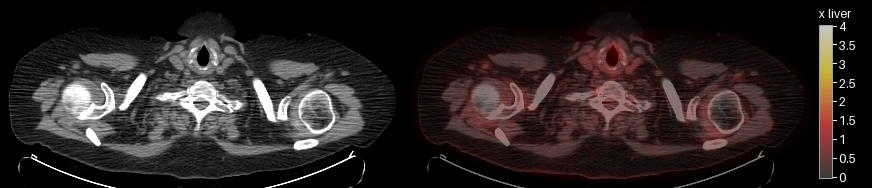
18F-FDG PET/CT, axial slice; left: CT; right: fused PET/CT.
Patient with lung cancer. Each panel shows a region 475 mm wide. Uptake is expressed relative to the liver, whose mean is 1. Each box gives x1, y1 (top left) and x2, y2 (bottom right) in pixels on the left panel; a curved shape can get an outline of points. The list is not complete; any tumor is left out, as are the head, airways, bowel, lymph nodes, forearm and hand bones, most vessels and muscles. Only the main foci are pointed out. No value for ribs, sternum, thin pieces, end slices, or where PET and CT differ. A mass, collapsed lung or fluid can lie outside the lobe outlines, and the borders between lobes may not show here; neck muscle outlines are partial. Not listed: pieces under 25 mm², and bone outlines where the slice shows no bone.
Lower neck and top of the chest.
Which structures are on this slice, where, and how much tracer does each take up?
Left deep back muscles, x1=203 y1=113 x2=224 y2=134, mean uptake 0.4 times the liver's. Right deep back muscles, x1=171 y1=110 x2=192 y2=131, mean uptake 0.4 times the liver's. The left clavicle is at outline 256,82 263,86 278,122 273,121 268,116 255,87. Right clavicle at outline 139,77 143,78 139,90 128,104 120,109 119,106 127,92. The left humerus is at x1=299 y1=91 x2=334 y2=133, mean uptake 0.2 times the liver's. Right humerus, x1=63 y1=83 x2=92 y2=117, mean uptake 0.1 times the liver's. Left scapula at x1=276 y1=100 x2=289 y2=121 and x1=295 y1=138 x2=317 y2=148. The right scapula is at outline 103,84 112,93 114,110 96,119 78,118 92,103 98,106 105,103 and x1=86 y1=128 x2=99 y2=144, mean uptake 0.4 times the liver's. Vertebrae (parts of two levels) at x1=190 y1=81 x2=215 y2=94 and outline 190,91 196,95 214,94 231,111 214,109 202,117 196,128 195,115 187,108 173,104 174,101 187,97. Right rib at x1=157 y1=89 x2=188 y2=100. Left rib at x1=216 y1=92 x2=245 y2=109.